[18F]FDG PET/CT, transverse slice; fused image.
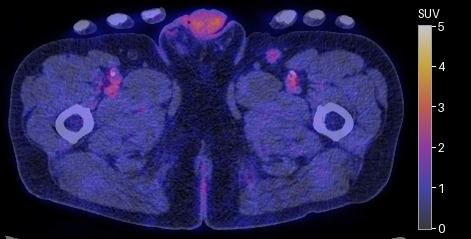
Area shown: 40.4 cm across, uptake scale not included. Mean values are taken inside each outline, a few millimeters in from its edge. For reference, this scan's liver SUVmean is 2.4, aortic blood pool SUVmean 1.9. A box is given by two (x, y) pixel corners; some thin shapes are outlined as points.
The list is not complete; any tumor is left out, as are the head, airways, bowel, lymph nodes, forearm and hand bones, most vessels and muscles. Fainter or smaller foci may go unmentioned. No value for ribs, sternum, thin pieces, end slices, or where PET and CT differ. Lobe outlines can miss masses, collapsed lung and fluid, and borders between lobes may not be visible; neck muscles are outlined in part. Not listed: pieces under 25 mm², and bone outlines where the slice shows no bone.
Level of the upper thighs, below the pelvic bones.
Left gluteus maximus, (244, 151)-(352, 213), SUVmean 0.8. Right gluteus maximus, (56, 155)-(164, 211), SUVmean 0.8. The left femur is at (313, 102)-(352, 140), SUVmean 0.9. Right femur (55, 104)-(93, 143): SUVmean 1.0.